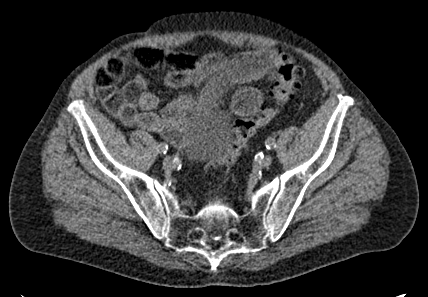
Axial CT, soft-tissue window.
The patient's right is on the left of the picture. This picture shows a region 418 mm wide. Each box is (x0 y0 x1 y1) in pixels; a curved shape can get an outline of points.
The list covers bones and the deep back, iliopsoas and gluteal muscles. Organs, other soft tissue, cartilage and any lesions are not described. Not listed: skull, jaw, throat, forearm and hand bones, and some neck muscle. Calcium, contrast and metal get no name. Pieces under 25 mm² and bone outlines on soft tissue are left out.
Pelvic level.
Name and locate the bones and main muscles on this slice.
Anatomy:
Left ilium: outline 338,95 347,95 353,102 342,117 333,158 308,183 287,227 279,238 272,241 266,217 278,191 277,180 314,153 322,141 326,125 337,110
Right ilium: outline 75,100 82,102 103,145 114,158 150,177 165,214 164,231 159,235 152,233 124,189 92,159 77,119 68,110
Sacrum: (155 182 277 270)
Left deep back muscles: (229 256 250 267)
Right deep back muscles: (178 252 205 267)
Left gluteus maximus: outline 352,208 367,211 364,224 327,241 309,245 287,258 269,259 269,254 281,242 306,223 330,219
Right gluteus maximus: (52 205 170 265)
Left gluteus medius: (300 126 385 216)
Right gluteus medius: (43 129 131 213)
Left gluteus minimus: outline 351,108 359,115 362,127 350,158 333,176 321,184 312,185 315,177 334,159 340,144 343,117
Right gluteus minimus: outline 66,119 74,123 83,148 119,190 98,181 78,162 64,131
Left iliopsoas: (277 97 337 167)
Right iliopsoas: (92 112 154 168)